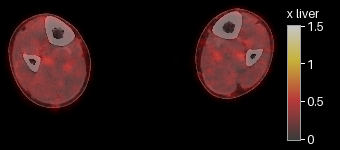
[18F]FDG PET/CT, axial view; fused image.
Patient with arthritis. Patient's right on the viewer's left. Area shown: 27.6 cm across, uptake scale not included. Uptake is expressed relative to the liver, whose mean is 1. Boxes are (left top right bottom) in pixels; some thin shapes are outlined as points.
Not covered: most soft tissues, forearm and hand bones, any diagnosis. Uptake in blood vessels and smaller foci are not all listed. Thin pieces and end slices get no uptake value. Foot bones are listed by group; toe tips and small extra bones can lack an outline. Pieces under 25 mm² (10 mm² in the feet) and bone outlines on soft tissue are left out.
The slice passes through the lower legs.
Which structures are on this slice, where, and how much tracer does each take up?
Anatomy and uptake:
- Left fibula: (246 48 262 65)
- Right fibula: (23 54 39 71)
- Left tibia: (213 11 242 39); mean uptake 0.1 times the liver's
- Right tibia: (44 16 74 45); mean uptake 0.1 times the liver's